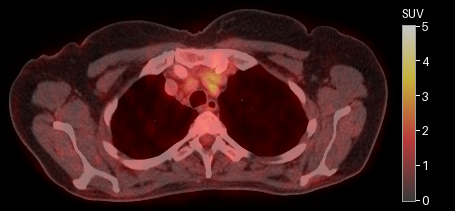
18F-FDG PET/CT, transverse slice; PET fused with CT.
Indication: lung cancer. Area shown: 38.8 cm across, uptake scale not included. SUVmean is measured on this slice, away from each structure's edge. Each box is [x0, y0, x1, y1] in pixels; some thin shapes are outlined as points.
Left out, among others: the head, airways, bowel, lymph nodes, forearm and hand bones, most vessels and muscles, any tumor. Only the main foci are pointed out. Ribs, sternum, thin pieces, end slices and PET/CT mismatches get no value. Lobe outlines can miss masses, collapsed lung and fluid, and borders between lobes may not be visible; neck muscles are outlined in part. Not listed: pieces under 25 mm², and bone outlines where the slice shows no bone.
Chest.
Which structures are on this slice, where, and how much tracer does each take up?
Anatomy and uptake:
- Left upper lobe: [218, 68, 305, 155]; SUVmean about 0.6
- Right upper lobe: [112, 76, 196, 158]; SUVmean about 0.6
- Left deep back muscles: [212, 154, 242, 176]; SUVmean about 0.8
- Right deep back muscles: [172, 154, 202, 176]; SUVmean about 0.8
- Left clavicle: [214, 62, 227, 72]
- Right clavicle: [173, 64, 186, 77]
- Left scapula: outline 344,107 349,107 349,111 338,119 334,138 325,157 326,166 335,169 334,172 315,174 302,184 301,177 311,173 320,163 333,135 334,114
- Right scapula: outline 57,121 71,126 77,148 94,169 116,179 117,190 113,189 110,180 99,175 93,176 85,188 76,187 74,181 84,168 68,134 54,126
- Sternum: [175, 49, 226, 67]
- Vertebrae (parts of two levels): [192, 111, 221, 133] and [212, 137, 239, 159] and [191, 139, 201, 147] and [174, 147, 191, 159] and [200, 151, 211, 176]
- Right ribs: [138, 56, 163, 78] and [105, 100, 116, 126] and outline 190,130 193,133 192,137 170,158 139,169 123,163 125,160 145,160 159,156 183,140 and [105, 143, 117, 158]
- Left ribs: [237, 52, 256, 70] and [289, 83, 304, 101] and [308, 119, 314, 136] and [221, 129, 248, 156] and [272, 145, 304, 163]